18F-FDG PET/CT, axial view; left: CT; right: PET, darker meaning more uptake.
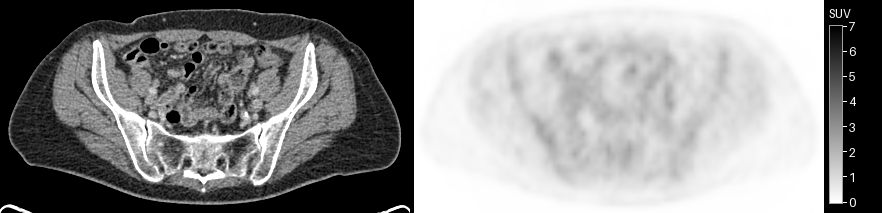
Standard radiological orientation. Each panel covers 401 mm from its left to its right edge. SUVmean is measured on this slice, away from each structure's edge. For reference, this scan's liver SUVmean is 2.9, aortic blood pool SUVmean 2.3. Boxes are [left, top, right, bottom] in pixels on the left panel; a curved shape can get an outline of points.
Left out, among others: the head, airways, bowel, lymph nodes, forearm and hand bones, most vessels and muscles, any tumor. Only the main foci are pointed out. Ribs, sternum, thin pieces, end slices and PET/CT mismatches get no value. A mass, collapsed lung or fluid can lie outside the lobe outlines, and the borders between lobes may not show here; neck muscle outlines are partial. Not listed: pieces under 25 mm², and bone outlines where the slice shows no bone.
The slice passes through the pelvis.
[{"structure": "left iliac artery", "location": "[251, 86, 258, 94]"}, {"structure": "right iliac artery", "location": "[149, 87, 156, 95]"}, {"structure": "left iliac vein", "location": "[249, 98, 262, 111]"}, {"structure": "right iliac vein", "location": "[145, 95, 153, 103]"}, {"structure": "left paraspinal muscles", "location": "[214, 181, 230, 186]"}, {"structure": "right paraspinal muscles", "location": "[171, 173, 198, 188]"}, {"structure": "left gluteus maximus", "location": "[279, 135, 330, 174]", "uptake": "mean SUV 0.6"}, {"structure": "right gluteus maximus", "location": "outline 77,132 90,133 116,147 133,167 133,174 86,148 75,137", "uptake": "mean SUV 0.7"}, {"structure": "left gluteus medius", "location": "outline 336,56 344,61 350,75 353,93 350,117 342,125 328,126 306,135 288,151 282,152 283,141 292,124 331,91", "uptake": "mean SUV 1.0"}, {"structure": "right gluteus medius", "location": "outline 69,53 76,58 74,88 116,127 124,145 117,145 93,129 71,125 58,115 54,105 55,76", "uptake": "mean SUV 0.9"}, {"structure": "left gluteus minimus", "location": "outline 319,49 333,53 327,89 315,105 300,112 300,107 317,86 316,53", "uptake": "mean SUV 0.9"}, {"structure": "right gluteus minimus", "location": "outline 85,46 90,50 88,79 97,97 107,107 108,114 97,108 78,86 75,67 80,50", "uptake": "mean SUV 0.9"}, {"structure": "left iliopsoas muscle", "location": "[255, 43, 305, 112]", "uptake": "mean SUV 1.1"}, {"structure": "right iliopsoas muscle", "location": "[106, 53, 150, 109]", "uptake": "mean SUV 1.0"}, {"structure": "left iliac bone", "location": "outline 309,43 313,44 315,53 315,89 291,116 270,176 262,183 254,183 251,175 262,152 260,126 281,113 297,94", "uptake": "mean SUV 1.6"}, {"structure": "right iliac bone", "location": "outline 97,40 104,53 108,89 120,106 144,120 145,152 161,175 156,182 146,179 135,168 114,113 98,97 92,85 92,58 94,41", "uptake": "mean SUV 1.8"}, {"structure": "sacrum", "location": "[146, 123, 259, 185]", "uptake": "mean SUV 1.5"}]